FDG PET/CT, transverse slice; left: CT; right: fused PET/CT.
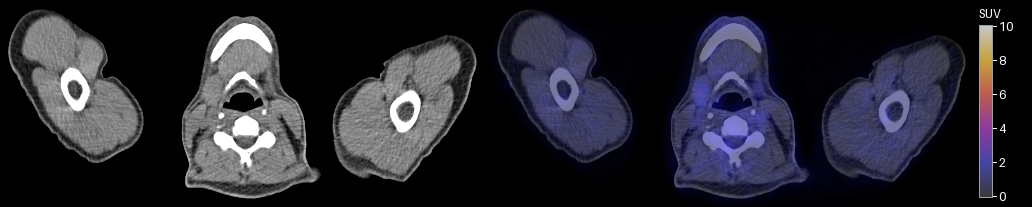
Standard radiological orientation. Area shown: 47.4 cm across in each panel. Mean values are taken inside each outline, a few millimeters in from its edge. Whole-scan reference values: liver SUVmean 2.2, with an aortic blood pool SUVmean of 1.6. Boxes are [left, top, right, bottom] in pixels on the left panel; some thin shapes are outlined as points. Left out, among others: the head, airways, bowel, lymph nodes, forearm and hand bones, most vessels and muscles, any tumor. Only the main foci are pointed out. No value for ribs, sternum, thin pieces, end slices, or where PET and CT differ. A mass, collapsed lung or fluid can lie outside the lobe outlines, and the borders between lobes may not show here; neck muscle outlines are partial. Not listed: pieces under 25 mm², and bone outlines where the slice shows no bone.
Level of the middle cervical spine.
| Structure | Location | Uptake |
|---|---|---|
| left humerus | [391, 90, 420, 131] | SUVmean 0.9 |
| right humerus | [60, 66, 88, 109] | SUVmean 0.9 |
| cervical vertebrae (parts of two levels) | [235, 116, 257, 133] and outline 267,131 273,134 273,144 252,150 248,156 249,164 241,161 240,153 233,147 224,149 215,141 215,134 223,133 231,137 241,150 246,150 253,147 258,137 | - |